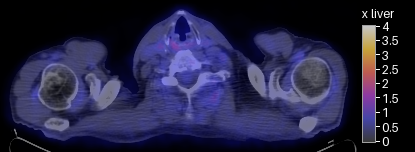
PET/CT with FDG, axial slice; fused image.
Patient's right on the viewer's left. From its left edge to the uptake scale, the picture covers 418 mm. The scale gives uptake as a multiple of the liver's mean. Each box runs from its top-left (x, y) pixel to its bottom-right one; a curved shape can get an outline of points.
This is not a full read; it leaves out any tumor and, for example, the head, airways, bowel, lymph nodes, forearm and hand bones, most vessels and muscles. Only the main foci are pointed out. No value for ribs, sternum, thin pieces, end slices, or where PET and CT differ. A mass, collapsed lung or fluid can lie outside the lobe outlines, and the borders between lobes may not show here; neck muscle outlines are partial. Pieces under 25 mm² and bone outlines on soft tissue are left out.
The slice passes through the lower neck.
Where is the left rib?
At (221, 71) to (229, 75).
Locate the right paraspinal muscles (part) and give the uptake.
At (157, 90) to (181, 116); about 0.6 x liver.
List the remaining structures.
Right clavicle: (92, 81) to (117, 109); about 0.2 x liver
Right humerus: (38, 64) to (77, 110); about 0.1 x liver
Left scapula: (268, 73) to (301, 102) and (300, 116) to (318, 130); about 0.3 x liver
Left paraspinal muscles (part): (195, 93) to (216, 117); about 0.7 x liver
Left clavicle: (249, 67) to (268, 97)
Left humerus: (291, 57) to (330, 103); about 0.1 x liver
Right scapula: (83, 75) to (100, 102) and (46, 116) to (67, 130)
Vertebrae (parts of three levels): (175, 51) to (190, 58) and (169, 56) to (209, 74) and (155, 69) to (164, 72) and (192, 72) to (224, 90) and (162, 77) to (176, 84) and (163, 79) to (174, 84) and (181, 88) to (192, 97) and (186, 99) to (190, 116); about 0.8 x liver